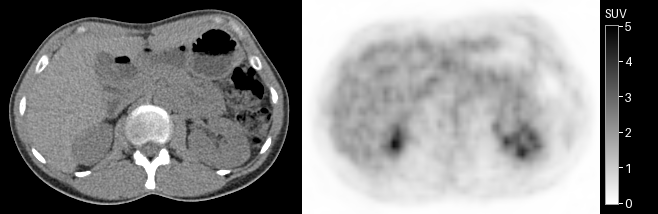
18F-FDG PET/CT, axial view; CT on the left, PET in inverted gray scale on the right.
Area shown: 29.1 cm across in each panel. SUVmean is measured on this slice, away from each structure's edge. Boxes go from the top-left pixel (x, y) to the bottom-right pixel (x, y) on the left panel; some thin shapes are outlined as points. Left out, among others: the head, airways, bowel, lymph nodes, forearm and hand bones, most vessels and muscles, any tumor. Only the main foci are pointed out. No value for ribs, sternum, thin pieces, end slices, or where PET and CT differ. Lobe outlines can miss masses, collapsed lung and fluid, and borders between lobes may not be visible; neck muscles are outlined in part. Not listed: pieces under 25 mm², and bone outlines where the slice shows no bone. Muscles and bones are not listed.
Abdominal level.
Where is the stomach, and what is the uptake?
At (134, 28) to (241, 78); SUVmean 0.9.
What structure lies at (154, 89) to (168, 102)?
Aorta.
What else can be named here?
Liver: (26, 33) to (144, 172) and (148, 29) to (201, 52); SUVmean 1.8
Pancreas: (118, 66) to (184, 90); SUVmean 1.9
Left kidney: (189, 117) to (248, 165); SUVmean 2.5
Inferior vena cava: (122, 91) to (137, 104)
Right kidney: (75, 128) to (105, 147)
Gallbladder: (94, 51) to (114, 82); SUVmean 1.6
Increased uptake in or close to the right kidney lies at (90, 139) to (96, 147); peak SUV 4.7 in this picture.